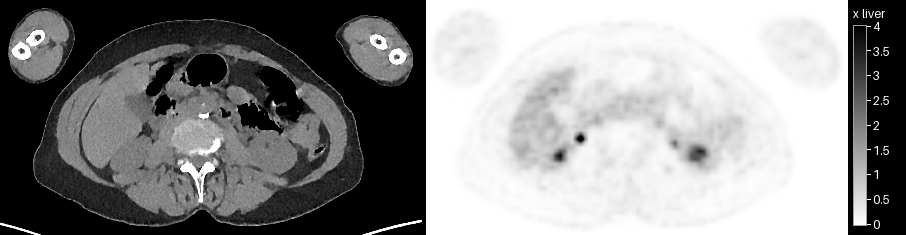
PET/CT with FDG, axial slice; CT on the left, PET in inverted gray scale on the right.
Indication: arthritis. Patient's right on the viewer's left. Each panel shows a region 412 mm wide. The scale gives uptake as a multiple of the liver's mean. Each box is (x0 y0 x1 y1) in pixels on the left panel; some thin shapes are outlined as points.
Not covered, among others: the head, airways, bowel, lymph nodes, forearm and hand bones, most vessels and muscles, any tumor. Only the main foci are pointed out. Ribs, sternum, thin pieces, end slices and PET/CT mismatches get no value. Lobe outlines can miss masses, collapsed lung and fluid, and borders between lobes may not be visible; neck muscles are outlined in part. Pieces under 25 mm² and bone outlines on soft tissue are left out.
The slice passes through the abdomen.
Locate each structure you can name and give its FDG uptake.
[{"structure": "gallbladder", "location": "(124 94 152 119)", "uptake": "about 0.5 x liver"}, {"structure": "left kidney", "location": "(251 138 296 172)", "uptake": "about 1.4 x liver"}, {"structure": "right kidney", "location": "(110 140 147 171)", "uptake": "about 1.6 x liver"}, {"structure": "liver", "location": "(81 63 149 166) and (153 64 158 70)", "uptake": "here 1.0 times the whole liver's mean"}, {"structure": "stomach with its contents", "location": "(172 52 229 93)", "uptake": "about 0.1 x liver"}, {"structure": "aorta", "location": "(201 109 207 116)"}, {"structure": "left paraspinal muscles", "location": "(207 170 266 212)", "uptake": "about 0.2 x liver"}, {"structure": "right paraspinal muscles", "location": "(130 173 194 212)", "uptake": "about 0.2 x liver"}, {"structure": "left psoas muscle", "location": "(226 128 248 161)", "uptake": "about 0.2 x liver"}, {"structure": "right psoas muscle", "location": "(146 128 171 163)", "uptake": "about 0.2 x liver"}, {"structure": "vertebra", "location": "(211 141 220 151) and outline 185,163 194,167 196,172 207,163 214,166 214,171 204,175 203,202 199,202 195,180 189,172 181,171 181,166"}]
On PET there is increased uptake at (263 146 279 161), in or next to the left kidney (up to 3.5 x liver). Increased uptake in or close to the right kidney lies at (128 150 138 161) and (149 133 158 142); brightest of these: peak above the display maximum of 4 x liver.